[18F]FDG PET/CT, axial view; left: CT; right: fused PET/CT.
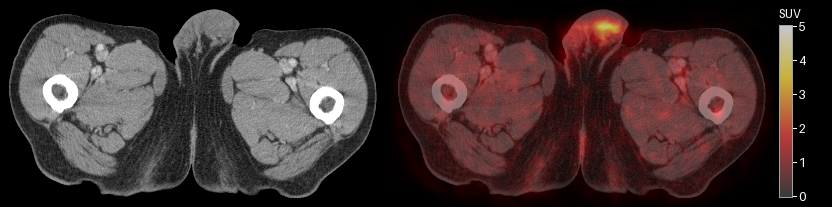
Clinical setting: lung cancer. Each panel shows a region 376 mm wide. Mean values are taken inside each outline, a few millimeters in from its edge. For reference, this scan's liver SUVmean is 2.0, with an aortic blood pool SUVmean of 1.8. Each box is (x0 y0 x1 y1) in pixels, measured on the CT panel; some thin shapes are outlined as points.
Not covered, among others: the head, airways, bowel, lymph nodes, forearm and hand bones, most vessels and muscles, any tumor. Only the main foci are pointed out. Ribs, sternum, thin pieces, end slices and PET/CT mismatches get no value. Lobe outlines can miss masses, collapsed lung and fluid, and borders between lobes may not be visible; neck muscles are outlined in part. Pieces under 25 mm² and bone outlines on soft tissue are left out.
Upper thighs.
The left gluteus maximus is at (281 136 328 174), SUVmean 0.7. Right gluteus maximus, (56 125 111 170), SUVmean 0.6. Left femur (310 86 343 123): SUVmean 0.9. The right femur is at (43 74 77 112), SUVmean 0.8.